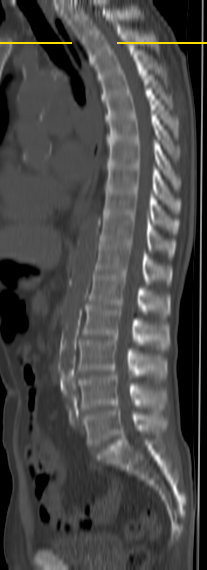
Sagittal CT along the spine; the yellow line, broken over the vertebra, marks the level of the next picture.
The slice is at T3.
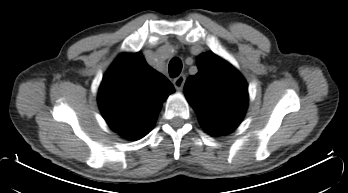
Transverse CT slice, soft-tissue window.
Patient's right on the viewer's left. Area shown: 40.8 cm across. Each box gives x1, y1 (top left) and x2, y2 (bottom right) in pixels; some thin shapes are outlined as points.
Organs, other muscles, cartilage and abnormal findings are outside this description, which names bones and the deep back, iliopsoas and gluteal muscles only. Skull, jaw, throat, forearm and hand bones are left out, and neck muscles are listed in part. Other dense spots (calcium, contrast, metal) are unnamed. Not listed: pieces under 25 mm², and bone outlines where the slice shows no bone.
[{"structure": "T3", "location": "x1=164 y1=96 x2=188 y2=118 and outline 190,127 190,129 180,138 178,143 178,157 175,158 173,139 166,131 184,131"}, {"structure": "part of T4", "location": "x1=151 y1=135 x2=161 y2=145 and x1=163 y1=125 x2=172 y2=130 and x1=181 y1=124 x2=190 y2=130 and x1=195 y1=139 x2=200 y2=144"}, {"structure": "left rib 1", "location": "outline 213,42 222,48 235,61 237,67 211,49 210,46"}, {"structure": "left rib 2", "location": "x1=248 y1=83 x2=255 y2=100"}, {"structure": "left rib 3", "location": "x1=237 y1=119 x2=249 y2=134"}, {"structure": "left rib 4", "location": "x1=203 y1=138 x2=214 y2=145"}, {"structure": "right rib 1", "location": "x1=122 y1=38 x2=139 y2=51"}, {"structure": "right rib 2", "location": "x1=92 y1=73 x2=101 y2=93"}, {"structure": "right rib 3", "location": "x1=96 y1=114 x2=106 y2=131"}, {"structure": "right rib 4", "location": "outline 155,129 157,130 149,143 135,149 128,149 126,146 142,139"}, {"structure": "sternum", "location": "x1=146 y1=20 x2=192 y2=35"}, {"structure": "left clavicle", "location": "x1=186 y1=27 x2=201 y2=41"}, {"structure": "right clavicle", "location": "x1=148 y1=35 x2=157 y2=43"}, {"structure": "left scapula", "location": "outline 287,90 296,94 299,107 283,116 278,129 267,143 268,154 261,159 257,158 260,141 254,135 249,136 230,158 231,146 247,133 264,128 274,107"}, {"structure": "right scapula", "location": "outline 59,99 63,99 73,109 81,128 91,139 114,150 122,150 125,164 119,160 106,160 99,166 89,164 88,146 67,122 59,121 53,116"}, {"structure": "left paraspinal muscles", "location": "x1=181 y1=136 x2=202 y2=155"}, {"structure": "right paraspinal muscles", "location": "x1=151 y1=137 x2=173 y2=159"}]